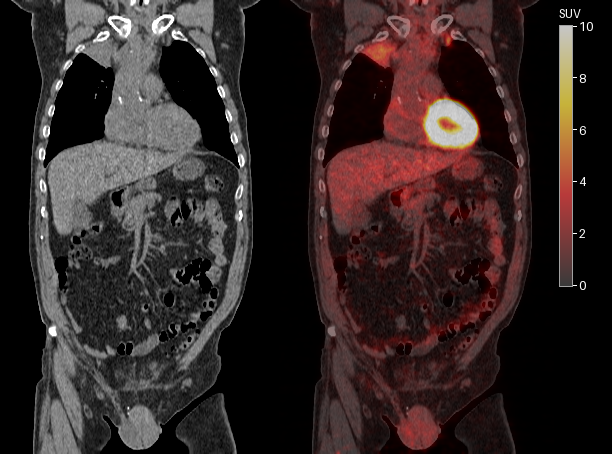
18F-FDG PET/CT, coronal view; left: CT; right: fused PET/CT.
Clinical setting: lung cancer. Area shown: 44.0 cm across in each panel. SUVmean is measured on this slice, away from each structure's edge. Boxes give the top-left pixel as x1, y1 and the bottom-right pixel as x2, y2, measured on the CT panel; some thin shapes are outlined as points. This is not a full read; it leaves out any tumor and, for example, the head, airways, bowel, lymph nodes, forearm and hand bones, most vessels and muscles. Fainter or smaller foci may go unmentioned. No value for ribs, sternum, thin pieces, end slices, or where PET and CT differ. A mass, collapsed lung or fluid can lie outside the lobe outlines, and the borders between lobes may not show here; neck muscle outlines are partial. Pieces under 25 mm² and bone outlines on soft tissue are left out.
The plane lies in the front part of the trunk.
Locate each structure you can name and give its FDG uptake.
Gallbladder x1=72 y1=199 x2=91 y2=228: SUVmean 1.4, below the liver. The liver is at x1=48 y1=143 x2=180 y2=234, SUVmean 2.4. The left lower lobe is at outline 215,150 234,152 235,158 237,159 237,166 232,160 224,157 221,153 218,153. The right lower lobe is at x1=44 y1=103 x2=103 y2=164, SUVmean 0.3, well below the liver. The right middle lobe is at x1=55 y1=69 x2=110 y2=115, SUVmean 0.4, well below the liver. Left upper lobe, x1=160 y1=41 x2=233 y2=151, SUVmean 0.5, well below the liver. Right upper lobe, outline 78,54 84,54 95,64 102,68 110,69 111,78 113,79 111,87 105,85 98,72 69,68, SUVmean 0.6, well below the liver. Pancreas, x1=123 y1=191 x2=160 y2=226, SUVmean 1.7, below the liver. Stomach, x1=172 y1=156 x2=204 y2=181 and x1=135 y1=178 x2=155 y2=188, SUVmean 2.0, below the liver. Left thyroid lobe at x1=141 y1=13 x2=148 y2=22. Right thyroid lobe at x1=139 y1=15 x2=140 y2=20. The myocardium is at outline 164,101 174,101 184,107 196,120 200,128 198,142 186,151 170,151 169,149 158,147 145,134 142,122 150,124 155,134 166,143 182,146 191,142 194,136 194,128 184,113 176,108 168,108 162,112 154,112 152,110 152,107, above SUV 10, the top of the scale. Right atrium, x1=103 y1=99 x2=134 y2=143, SUVmean 2.2, similar to the liver. Left ventricle, x1=144 y1=109 x2=193 y2=145, SUVmean 10.0, well above the liver. Right ventricle x1=131 y1=124 x2=157 y2=147: SUVmean 2.3, similar to the liver. The aorta is at x1=116 y1=47 x2=152 y2=117, SUVmean 1.9, below the liver. Pulmonary artery, x1=140 y1=73 x2=162 y2=98, SUVmean 1.8, below the liver. The right iliopsoas is at x1=60 y1=353 x2=74 y2=378. Right ilium: x1=48 y1=326 x2=55 y2=335. The left clavicle is at x1=152 y1=15 x2=173 y2=33, SUVmean 0.8. The right clavicle is at x1=108 y1=15 x2=130 y2=37, SUVmean 1.0. Right ribs at x1=93 y1=32 x2=108 y2=40 and x1=75 y1=45 x2=83 y2=52 and x1=64 y1=60 x2=71 y2=68 and x1=56 y1=81 x2=61 y2=89 and x1=48 y1=105 x2=54 y2=115 and x1=43 y1=126 x2=48 y2=136 and x1=39 y1=148 x2=44 y2=160 and x1=40 y1=180 x2=45 y2=190 and x1=41 y1=206 x2=44 y2=215. Left ribs at x1=172 y1=30 x2=186 y2=40 and x1=196 y1=49 x2=204 y2=57 and x1=210 y1=68 x2=216 y2=76 and x1=217 y1=86 x2=223 y2=97 and x1=225 y1=111 x2=231 y2=121 and x1=230 y1=133 x2=237 y2=143 and x1=238 y1=154 x2=243 y2=166 and x1=236 y1=186 x2=242 y2=196 and x1=238 y1=210 x2=241 y2=218.
A focus of increased uptake lies in the chest, right of the midline, next to the right upper lobe, at x1=86 y1=43 x2=114 y2=65; peak SUV 5.5 in this picture. There is a focus of increased uptake in the chest, left of the midline, next to the left upper lobe and a left rib (peak SUV 5.1 in this picture), at x1=164 y1=34 x2=172 y2=44.